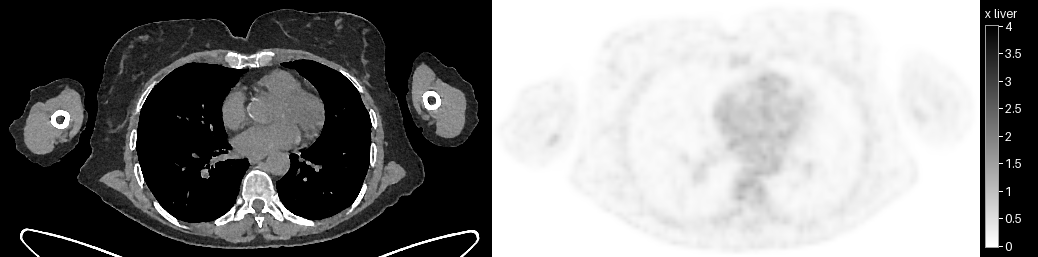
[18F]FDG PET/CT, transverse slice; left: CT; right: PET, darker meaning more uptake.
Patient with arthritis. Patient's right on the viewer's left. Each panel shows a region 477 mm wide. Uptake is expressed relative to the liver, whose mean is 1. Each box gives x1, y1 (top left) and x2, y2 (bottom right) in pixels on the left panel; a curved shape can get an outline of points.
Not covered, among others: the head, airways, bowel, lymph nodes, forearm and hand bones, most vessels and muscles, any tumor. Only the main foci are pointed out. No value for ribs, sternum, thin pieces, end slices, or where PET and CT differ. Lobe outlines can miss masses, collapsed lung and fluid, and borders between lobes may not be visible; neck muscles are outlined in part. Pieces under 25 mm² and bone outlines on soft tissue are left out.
Chest.
| Structure | Location | Uptake |
|---|---|---|
| left lower lobe | x1=276 y1=129 x2=369 y2=220 | mean uptake 0.2 times the liver's |
| right lower lobe | x1=137 y1=135 x2=248 y2=221 | mean uptake 0.2 times the liver's |
| right middle lobe | x1=137 y1=64 x2=243 y2=144 | mean uptake 0.1 times the liver's |
| left upper lobe | outline 296,59 320,62 346,76 368,110 369,128 353,129 326,143 315,144 326,129 329,104 326,95 311,78 294,65 286,65 286,62 292,64 | mean uptake 0.1 times the liver's |
| right upper lobe | x1=186 y1=62 x2=200 y2=65 | - |
| myocardium | x1=278 y1=90 x2=325 y2=138 | mean uptake 0.7 times the liver's |
| left atrium | x1=235 y1=120 x2=297 y2=155 | mean uptake 0.8 times the liver's |
| right atrium | x1=220 y1=88 x2=245 y2=129 | mean uptake 0.8 times the liver's |
| left ventricle | x1=274 y1=105 x2=313 y2=127 | - |
| right ventricle | x1=257 y1=71 x2=301 y2=99 | mean uptake 0.8 times the liver's |
| aorta | x1=266 y1=152 x2=289 y2=175 and x1=247 y1=99 x2=269 y2=121 | mean uptake 0.8 times the liver's |
| left deep back muscles | x1=265 y1=217 x2=297 y2=235 | mean uptake 0.2 times the liver's |
| right deep back muscles | x1=222 y1=217 x2=256 y2=235 | mean uptake 0.3 times the liver's |
| left humerus | x1=424 y1=90 x2=441 y2=109 | mean uptake 0.2 times the liver's |
| right humerus | x1=51 y1=109 x2=70 y2=129 | mean uptake 0.2 times the liver's |
| sternum | x1=233 y1=54 x2=260 y2=68 | - |
| vertebrae (parts of two levels) | x1=232 y1=170 x2=285 y2=221 and x1=256 y1=218 x2=263 y2=227 | mean uptake 0.9 times the liver's |
| right ribs | x1=137 y1=85 x2=153 y2=112 and x1=129 y1=130 x2=136 y2=149 and x1=134 y1=163 x2=144 y2=187 and x1=213 y1=198 x2=242 y2=225 and x1=154 y1=202 x2=185 y2=227 | - |
| left ribs | x1=340 y1=71 x2=362 y2=92 and x1=369 y1=110 x2=376 y2=127 and x1=371 y1=143 x2=376 y2=165 and x1=348 y1=183 x2=365 y2=213 and x1=273 y1=195 x2=313 y2=224 | - |